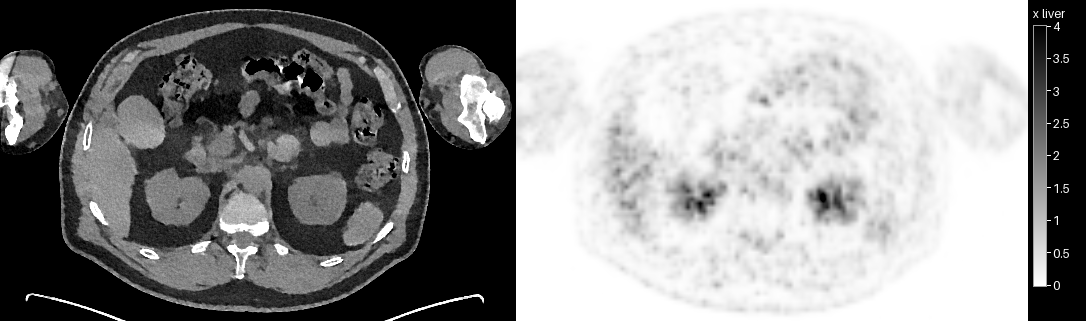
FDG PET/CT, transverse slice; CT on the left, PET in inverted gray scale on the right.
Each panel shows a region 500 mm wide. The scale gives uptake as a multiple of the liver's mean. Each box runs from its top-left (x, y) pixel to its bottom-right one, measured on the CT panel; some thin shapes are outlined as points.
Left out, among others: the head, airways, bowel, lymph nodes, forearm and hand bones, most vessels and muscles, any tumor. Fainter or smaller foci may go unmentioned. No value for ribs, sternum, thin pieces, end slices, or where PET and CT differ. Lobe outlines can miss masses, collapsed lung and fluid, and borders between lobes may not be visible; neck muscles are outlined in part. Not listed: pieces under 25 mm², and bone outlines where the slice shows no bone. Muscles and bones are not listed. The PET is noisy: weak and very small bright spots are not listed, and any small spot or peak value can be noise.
The slice passes through the abdomen.
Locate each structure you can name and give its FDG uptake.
[{"structure": "gallbladder", "location": "(120, 103) to (157, 145)", "uptake": "mean uptake 0.1 times the liver's"}, {"structure": "left kidney", "location": "(288, 171) to (349, 224)", "uptake": "mean uptake 1.8 times the liver's"}, {"structure": "right kidney", "location": "(144, 166) to (208, 224)", "uptake": "mean uptake 1.6 times the liver's"}, {"structure": "liver", "location": "(89, 96) to (163, 234)", "uptake": "mean uptake on this slice 1.1 times the whole liver's mean"}, {"structure": "pancreas", "location": "(207, 132) to (234, 156)", "uptake": "mean uptake 0.6 times the liver's"}, {"structure": "spleen", "location": "(345, 205) to (383, 244)", "uptake": "mean uptake 0.8 times the liver's"}, {"structure": "aorta", "location": "(239, 166) to (268, 191)", "uptake": "mean uptake 0.8 times the liver's"}, {"structure": "inferior vena cava", "location": "(209, 159) to (228, 171)"}]
On PET there is increased uptake at (294, 188) to (329, 215), in or next to the left kidney (peak above 4 times the liver's mean, the top of the scale). Increased uptake in or close to the right kidney lies at (165, 184) to (175, 193) and (168, 189) to (199, 213); highest among them: peak above 4 times the liver's mean, the top of the scale.